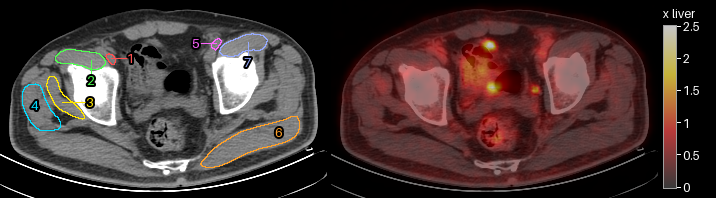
PET/CT with FDG, axial slice; left: CT; right: fused PET/CT.
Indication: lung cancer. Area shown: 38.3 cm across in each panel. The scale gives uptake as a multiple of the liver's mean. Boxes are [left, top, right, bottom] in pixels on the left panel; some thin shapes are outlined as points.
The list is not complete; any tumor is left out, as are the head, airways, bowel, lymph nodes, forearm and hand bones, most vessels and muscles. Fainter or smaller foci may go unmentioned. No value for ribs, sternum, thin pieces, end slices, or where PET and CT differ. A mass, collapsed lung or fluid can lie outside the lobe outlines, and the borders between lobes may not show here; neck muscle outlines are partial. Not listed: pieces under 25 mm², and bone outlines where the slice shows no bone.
Pelvic level.
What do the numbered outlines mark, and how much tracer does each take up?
1: right external iliac or femoral vein
2: right iliopsoas, mean uptake 0.3 times the liver's
3: right gluteus minimus, mean uptake 0.4 times the liver's
4: right gluteus medius, mean uptake 0.3 times the liver's
5: left external iliac or femoral artery
6: left gluteus maximus, mean uptake 0.2 times the liver's
7: left iliopsoas, mean uptake 0.3 times the liver's
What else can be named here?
Right external iliac or femoral artery: [96, 47, 106, 55]
Left external iliac or femoral vein: [205, 48, 214, 62]
Right gluteus maximus: [38, 131, 144, 174]; mean uptake 0.2 times the liver's
Left gluteus medius: [260, 66, 300, 119]; mean uptake 0.3 times the liver's
Left gluteus minimus: outline 275,60 282,64 282,70 274,88 258,107 247,111 248,104; mean uptake 0.4 times the liver's
Left ilium and acetabulum: [213, 53, 257, 113]; mean uptake 0.4 times the liver's
Right ilium and acetabulum: [68, 64, 117, 125]; mean uptake 0.4 times the liver's
Coccyx or lowest sacrum: [144, 160, 189, 173]
There is increased uptake at [155, 42, 162, 48] and [158, 85, 164, 89] (highest among them: peak above 2.5 times the liver's mean, the top of the scale).